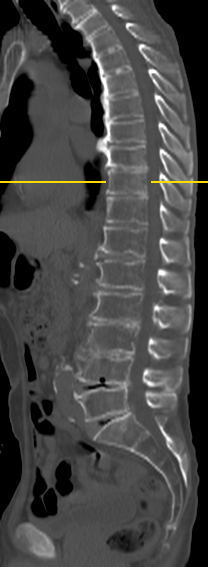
The yellow line on this side view shows where the following axial slice lies.
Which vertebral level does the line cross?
The line runs through the body of T10.
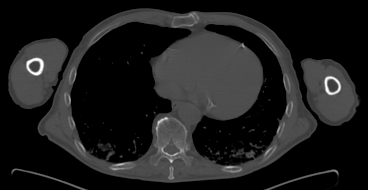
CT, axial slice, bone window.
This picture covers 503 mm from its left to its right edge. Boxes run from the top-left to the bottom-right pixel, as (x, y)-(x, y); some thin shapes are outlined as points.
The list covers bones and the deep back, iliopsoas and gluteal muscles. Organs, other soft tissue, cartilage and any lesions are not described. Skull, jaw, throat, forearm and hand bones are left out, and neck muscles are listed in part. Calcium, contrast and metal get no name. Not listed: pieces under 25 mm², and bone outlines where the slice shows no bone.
Anatomy:
- Part of T9: (168, 166)-(173, 178)
- T10: (150, 118)-(192, 165)
- Left rib 5: (260, 34)-(276, 53)
- Left rib 6: (283, 74)-(290, 92)
- Left rib 7: (286, 101)-(292, 116)
- Left rib 8: (277, 122)-(284, 137)
- Left rib 9: (262, 145)-(275, 161)
- Left rib 10: (223, 166)-(241, 172)
- Right rib 5: (90, 26)-(113, 44)
- Right rib 6: (69, 67)-(76, 83)
- Right rib 7: (65, 93)-(70, 105)
- Right rib 8: (68, 117)-(74, 129)
- Right rib 9: (75, 140)-(85, 155)
- Right rib 10: (110, 163)-(134, 169)
- Sternum: (171, 14)-(195, 27)
- Left humerus: (324, 76)-(340, 95)
- Right humerus: (26, 57)-(44, 75)
- Left paraspinal muscles: (175, 162)-(212, 175)
- Right paraspinal muscles: (139, 162)-(168, 175)